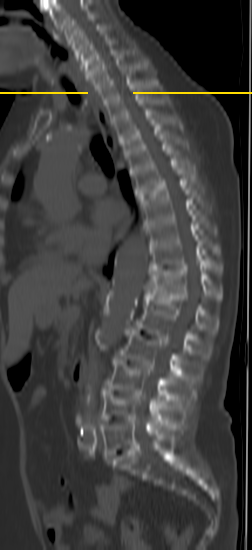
The yellow line on this side view shows where the following axial slice lies.
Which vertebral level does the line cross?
The slice is at T1.
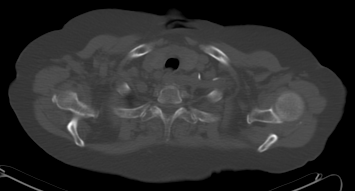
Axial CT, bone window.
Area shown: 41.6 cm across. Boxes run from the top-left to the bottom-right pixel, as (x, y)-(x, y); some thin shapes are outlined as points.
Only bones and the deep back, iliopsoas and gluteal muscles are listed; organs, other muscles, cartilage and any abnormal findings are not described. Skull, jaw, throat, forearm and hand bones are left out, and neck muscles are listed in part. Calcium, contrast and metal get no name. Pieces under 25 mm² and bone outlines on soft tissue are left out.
| Structure | Location |
|---|---|
| T1 vertebra | (157, 86)-(181, 103) and (172, 113)-(180, 115) |
| part of T2 | (141, 106)-(161, 120) and (176, 107)-(195, 123) |
| left clavicle | (204, 46)-(228, 65) |
| right clavicle | (127, 45)-(151, 59) |
| left humerus | (272, 91)-(304, 122) |
| left scapula | (248, 106)-(281, 124) and (259, 133)-(278, 150) |
| right scapula | outline (64, 91) (75, 93) (80, 101) (89, 105) (96, 113) (81, 117) (76, 126) (82, 145) (75, 142) (67, 129) (72, 114) (52, 100) (54, 95) |
| left deep back muscles | (172, 120)-(194, 139) |
| right deep back muscles | (140, 118)-(162, 138) |
| right ribs | (117, 83)-(129, 94) and (108, 100)-(153, 117) |
| left ribs | outline (218, 85) (225, 91) (216, 101) (211, 101) (205, 97) (189, 103) (193, 98) (183, 95) (183, 93) (188, 93) (201, 97) (212, 92) and outline (186, 102) (201, 112) (219, 114) (219, 120) (202, 121) (198, 117) (196, 118) (185, 106) |